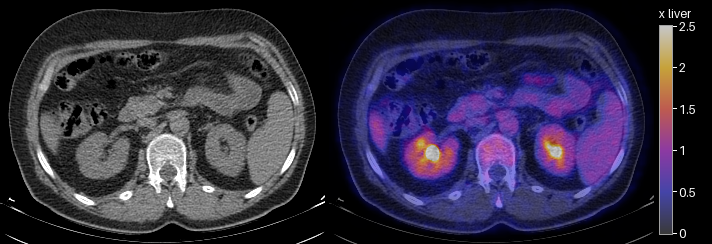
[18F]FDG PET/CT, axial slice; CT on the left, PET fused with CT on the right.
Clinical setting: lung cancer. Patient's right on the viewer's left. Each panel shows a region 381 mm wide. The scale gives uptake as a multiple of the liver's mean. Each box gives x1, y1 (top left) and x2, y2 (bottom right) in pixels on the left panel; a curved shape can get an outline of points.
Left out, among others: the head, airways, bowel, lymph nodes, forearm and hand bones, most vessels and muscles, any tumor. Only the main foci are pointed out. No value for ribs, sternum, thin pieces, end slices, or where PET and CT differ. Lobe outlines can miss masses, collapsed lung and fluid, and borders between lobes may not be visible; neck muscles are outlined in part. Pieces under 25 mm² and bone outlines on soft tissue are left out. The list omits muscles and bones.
Abdomen.
| Structure | Location | Uptake |
|---|---|---|
| left kidney | x1=205 y1=124 x2=244 y2=176 | about 1.2 x liver |
| right kidney | x1=76 y1=132 x2=129 y2=178 | about 1.4 x liver |
| liver | x1=40 y1=114 x2=60 y2=153 | here 1.0 times the whole liver's mean |
| pancreas | x1=129 y1=95 x2=162 y2=115 | about 0.8 x liver |
| spleen | x1=246 y1=92 x2=293 y2=183 | about 0.8 x liver |
| aorta | x1=170 y1=114 x2=189 y2=132 | about 0.8 x liver |
| IVC | x1=138 y1=118 x2=153 y2=126 | - |
On PET there is increased uptake at x1=217 y1=143 x2=232 y2=158, in or next to the left kidney (peak above the display maximum of 2.5 x liver). Increased uptake in or close to the right kidney lies at x1=89 y1=142 x2=93 y2=146 and x1=96 y1=145 x2=110 y2=161; brightest of these: peak above the display maximum of 2.5 x liver.